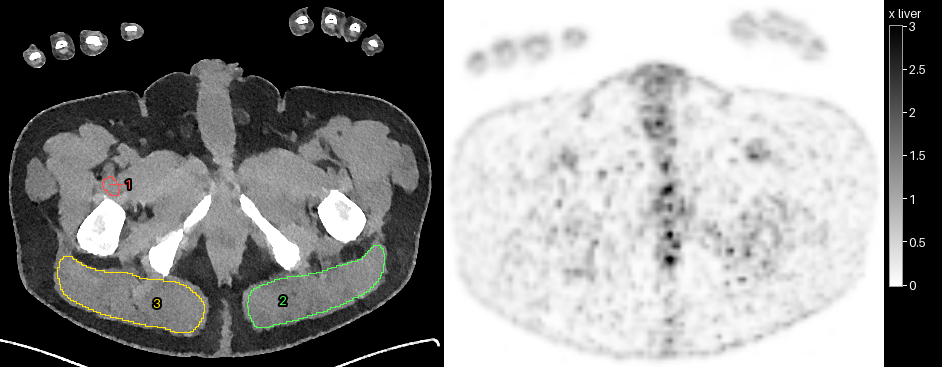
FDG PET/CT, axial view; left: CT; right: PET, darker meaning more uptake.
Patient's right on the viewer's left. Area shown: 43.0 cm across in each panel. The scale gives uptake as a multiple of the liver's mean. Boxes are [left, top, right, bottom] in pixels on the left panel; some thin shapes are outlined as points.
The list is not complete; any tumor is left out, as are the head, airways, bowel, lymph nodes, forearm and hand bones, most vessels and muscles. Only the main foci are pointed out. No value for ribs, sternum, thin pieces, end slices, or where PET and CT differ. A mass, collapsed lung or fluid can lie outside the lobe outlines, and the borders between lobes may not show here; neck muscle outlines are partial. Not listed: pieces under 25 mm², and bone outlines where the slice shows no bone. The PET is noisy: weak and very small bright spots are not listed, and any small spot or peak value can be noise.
Pelvis.
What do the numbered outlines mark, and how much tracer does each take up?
1: right iliopsoas
2: left gluteus maximus, mean uptake 0.3 times the liver's
3: right gluteus maximus, mean uptake 0.2 times the liver's
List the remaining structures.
Left iliopsoas: [327, 176, 333, 184]
Left inferior pubic (ischiopubic) ramus and ischium: outline 241,195 254,204 264,220 297,246 299,257 293,268 283,268 277,262 269,241 241,209; mean uptake 0.8 times the liver's
Right inferior pubic (ischiopubic) ramus and ischium: outline 206,197 210,197 207,211 185,230 167,274 155,271 149,263 149,250 181,229 198,203; mean uptake 0.4 times the liver's
Left femur: [317, 189, 365, 240]; mean uptake 0.5 times the liver's
Right femur: [77, 198, 125, 255]; mean uptake 0.4 times the liver's
There is increased uptake outside the named organs at [221, 256, 229, 264] (peak above 3 times the liver's mean, the top of the scale).